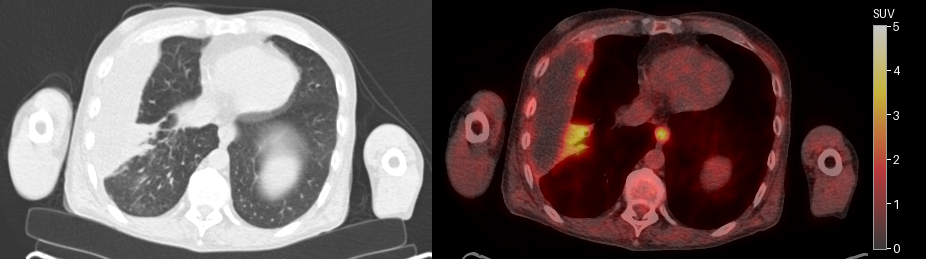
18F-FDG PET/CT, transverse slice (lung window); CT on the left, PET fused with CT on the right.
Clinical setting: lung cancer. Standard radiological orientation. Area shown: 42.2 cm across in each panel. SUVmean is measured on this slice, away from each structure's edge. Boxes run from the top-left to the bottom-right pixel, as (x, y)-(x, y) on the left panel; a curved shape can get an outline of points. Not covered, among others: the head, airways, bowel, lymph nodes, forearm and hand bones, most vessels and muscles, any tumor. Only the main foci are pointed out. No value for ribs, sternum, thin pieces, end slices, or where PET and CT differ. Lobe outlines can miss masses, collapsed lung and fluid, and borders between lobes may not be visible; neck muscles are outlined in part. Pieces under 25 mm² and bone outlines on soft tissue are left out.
Lower chest and upper abdomen.
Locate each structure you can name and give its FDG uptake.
Anatomy and uptake:
Left lower lobe: (227, 102)-(338, 228); SUVmean about 0.4
Right lower lobe: (104, 111)-(218, 216); SUVmean about 0.5
Right middle lobe: (138, 35)-(211, 119); SUVmean about 0.3
Left upper lobe: (264, 35)-(338, 105); SUVmean about 0.2
Spleen: (270, 160)-(289, 182)
Myocardium: (236, 60)-(297, 114)
Right atrium: (206, 83)-(211, 88)
Left ventricle: (258, 66)-(292, 102); SUVmean about 0.8
Right ventricle: (213, 46)-(278, 94); SUVmean about 0.9
Aorta: (209, 148)-(228, 168); SUVmean about 1.3
Inferior vena cava: (187, 102)-(215, 125); SUVmean about 1.1
Left deep back muscles: (207, 225)-(257, 244); SUVmean about 0.8
Right deep back muscles: (156, 219)-(197, 239); SUVmean about 0.9
Left humerus: (382, 148)-(405, 175); SUVmean about 0.6
Right humerus: (29, 109)-(52, 142); SUVmean about 0.8
Sternum: (211, 20)-(238, 33)
Vertebrae (parts of two levels): (190, 168)-(226, 193) and (187, 206)-(198, 216) and (209, 208)-(220, 218) and (186, 215)-(221, 234)
Right ribs: (99, 58)-(111, 76) and (90, 98)-(98, 116) and (87, 132)-(92, 148) and (89, 165)-(95, 188) and (109, 206)-(126, 222)
Left ribs: (336, 75)-(345, 96) and (338, 117)-(345, 134) and (332, 152)-(337, 170) and (318, 185)-(328, 207) and (223, 206)-(237, 222) and (275, 222)-(298, 234)
There is a focus of increased uptake in the chest, left of the midline, next to the left lower lobe and the right lower lobe (peak SUV 4.2 in this picture), at (221, 129)-(230, 139). Focal uptake in the chest, right of the midline, at (129, 124)-(152, 153): peak SUV 4.1 in this picture.